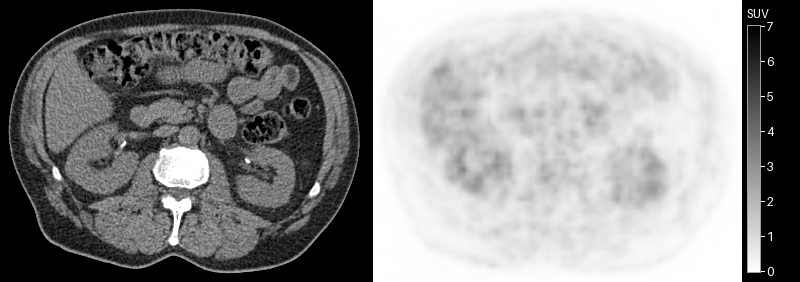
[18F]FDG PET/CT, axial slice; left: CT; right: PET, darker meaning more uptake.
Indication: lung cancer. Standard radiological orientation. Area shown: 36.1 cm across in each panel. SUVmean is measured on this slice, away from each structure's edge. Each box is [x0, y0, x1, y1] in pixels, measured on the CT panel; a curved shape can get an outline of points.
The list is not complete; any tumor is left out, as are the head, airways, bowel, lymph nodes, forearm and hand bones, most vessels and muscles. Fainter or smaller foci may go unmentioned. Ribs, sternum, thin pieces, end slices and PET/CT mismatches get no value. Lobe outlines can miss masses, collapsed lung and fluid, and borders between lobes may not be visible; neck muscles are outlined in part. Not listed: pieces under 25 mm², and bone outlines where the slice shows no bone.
Abdominal level.
Left kidney [236, 146, 295, 207]: mean SUV 1.9. Right kidney, [65, 123, 138, 193], mean SUV 2.1. The liver is at [45, 52, 112, 151], mean SUV 1.9. Pancreas, [151, 99, 192, 122], mean SUV 1.5. Aorta, [178, 125, 200, 144], mean SUV 1.4. The IVC is at [156, 125, 177, 136]. Left paraspinal muscles, [182, 211, 254, 255], mean SUV 0.7. Right paraspinal muscles, [98, 208, 170, 250], mean SUV 0.8. Left psoas muscle [207, 159, 229, 201]: mean SUV 0.9. Right psoas muscle [131, 159, 152, 196]: mean SUV 1.1. The vertebra is at [153, 148, 207, 187] and outline 168,197 176,202 189,200 190,205 181,213 175,244 170,242 175,217 173,211 164,205 164,200, mean SUV 1.3. Right rib at [53, 166, 60, 178]. The left rib is at [310, 182, 318, 195].